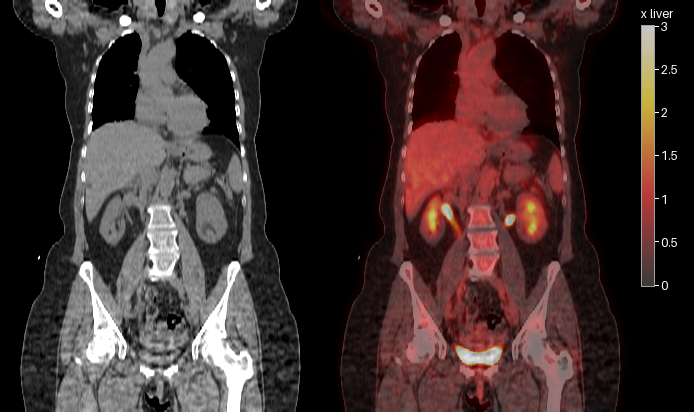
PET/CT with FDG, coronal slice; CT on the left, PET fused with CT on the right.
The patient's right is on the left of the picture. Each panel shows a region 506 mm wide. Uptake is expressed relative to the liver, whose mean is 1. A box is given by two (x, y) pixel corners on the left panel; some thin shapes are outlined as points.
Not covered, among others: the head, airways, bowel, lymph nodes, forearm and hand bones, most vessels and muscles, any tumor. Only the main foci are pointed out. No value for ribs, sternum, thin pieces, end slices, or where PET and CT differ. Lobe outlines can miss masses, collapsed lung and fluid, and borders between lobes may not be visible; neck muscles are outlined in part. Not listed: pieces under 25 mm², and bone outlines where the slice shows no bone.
The plane lies in the middle of the trunk.
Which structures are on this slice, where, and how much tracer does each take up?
Urinary bladder (139, 350)-(179, 364): peak above 3 times the liver's mean, the top of the scale. Left kidney, (196, 194)-(227, 242), mean uptake 1.3 times the liver's. The right kidney is at (99, 197)-(124, 242). The liver is at (85, 122)-(168, 221) and (180, 140)-(190, 146), here 1.0 times the whole liver's mean. The left lower lobe is at (202, 106)-(239, 146), mean uptake 0.1 times the liver's. Right lower lobe at (107, 119)-(123, 121) and (92, 125)-(97, 127). Right middle lobe (92, 84)-(138, 124): mean uptake 0.3 times the liver's. Left upper lobe (176, 31)-(234, 118): mean uptake 0.2 times the liver's. The right upper lobe is at (95, 31)-(140, 90), mean uptake 0.2 times the liver's. The pancreas is at (183, 165)-(213, 183), mean uptake 0.6 times the liver's. Spleen, (227, 153)-(242, 193), mean uptake 0.8 times the liver's. Stomach (170, 140)-(212, 161): mean uptake 0.5 times the liver's. Left thyroid lobe, (163, 0)-(173, 21), mean uptake 0.4 times the liver's. Right thyroid lobe: (147, 0)-(157, 18). The myocardium is at outline (178, 94) (193, 94) (194, 97) (199, 97) (200, 100) (203, 100) (206, 106) (208, 119) (206, 127) (196, 133) (195, 136) (177, 136) (176, 133) (172, 133) (169, 130) (166, 112) (173, 127) (178, 128) (179, 131) (193, 131) (194, 128) (199, 127) (202, 121) (202, 112) (198, 103) (194, 99) (177, 99). Right atrium, (134, 91)-(164, 127), mean uptake 0.8 times the liver's. The left ventricle is at (165, 97)-(201, 130), mean uptake 0.7 times the liver's. The aorta is at (143, 44)-(176, 102) and (160, 169)-(173, 196), mean uptake 0.8 times the liver's. The right iliac artery is at (136, 287)-(140, 296). Left iliac vein at (169, 275)-(184, 292). Left external iliac vein at (189, 303)-(197, 324). Right iliac vein at (139, 265)-(148, 283). The right external iliac vein is at (124, 306)-(130, 320). Inferior vena cava (139, 165)-(156, 208): mean uptake 0.7 times the liver's. Pulmonary artery, (160, 69)-(175, 83), mean uptake 0.8 times the liver's. Left gluteus medius (232, 272)-(255, 349): mean uptake 0.3 times the liver's. Right gluteus medius (59, 278)-(85, 352): mean uptake 0.3 times the liver's. Left gluteus minimus, (226, 300)-(240, 349), mean uptake 0.3 times the liver's. The right gluteus minimus is at (77, 290)-(92, 342), mean uptake 0.4 times the liver's. Left iliopsoas outline (176, 218) (179, 218) (197, 253) (201, 265) (206, 300) (210, 296) (218, 278) (221, 275) (226, 278) (220, 299) (206, 320) (201, 320) (199, 312) (189, 302) (183, 286) (183, 278) (180, 271) (181, 250) (177, 236) (180, 228) and (221, 375)-(224, 380): mean uptake 0.3 times the liver's. The right iliopsoas is at outline (139, 234) (142, 234) (145, 249) (138, 283) (129, 302) (121, 312) (118, 324) (114, 324) (111, 315) (96, 292) (93, 278) (95, 272) (97, 272) (105, 286) (112, 293) (112, 296) (115, 297) (125, 256) (128, 250) (131, 249) (133, 240) and (90, 368)-(99, 380), mean uptake 0.4 times the liver's. The left ilium and acetabulum are at outline (232, 262) (238, 262) (239, 267) (227, 297) (223, 321) (226, 336) (223, 336) (222, 339) (208, 339) (202, 349) (198, 350) (197, 358) (192, 358) (192, 343) (212, 312) (215, 311) (223, 293) (227, 289) (228, 268), mean uptake 0.5 times the liver's. Left pubic bone at (163, 365)-(176, 377). Right ilium and acetabulum outline (83, 262) (90, 262) (91, 277) (97, 296) (124, 340) (126, 346) (124, 358) (119, 358) (118, 350) (114, 349) (110, 342) (106, 342) (105, 339) (97, 339) (97, 334) (94, 333) (95, 318) (91, 293) (88, 284) (79, 274): mean uptake 0.6 times the liver's. Right pubic bone at (140, 365)-(154, 377). Left clavicle: (194, 12)-(203, 21). Right clavicle: (120, 16)-(130, 24). The left femur is at (202, 337)-(252, 411), mean uptake 0.3 times the liver's. Right femur, (87, 337)-(114, 364) and (76, 359)-(80, 364), mean uptake 0.3 times the liver's. Left humerus: (256, 0)-(270, 8). Right humerus (45, 0)-(61, 18): mean uptake 0.4 times the liver's. Vertebrae (parts of three levels), (148, 206)-(173, 227) and (148, 231)-(177, 252) and (150, 253)-(178, 274), mean uptake 0.9 times the liver's. Right ribs at (122, 31)-(130, 36) and (109, 41)-(113, 46) and (96, 56)-(100, 65) and (92, 75)-(95, 83) and (89, 91)-(93, 96) and (88, 103)-(91, 111) and (88, 122)-(91, 133) and (82, 147)-(85, 155) and (81, 172)-(84, 180) and (81, 197)-(83, 202). Left ribs: (194, 28)-(204, 36) and (210, 41)-(215, 46) and (225, 56)-(229, 65) and (231, 72)-(234, 80) and (235, 91)-(237, 99) and (236, 106)-(239, 114) and (237, 122)-(240, 133) and (240, 147)-(243, 155) and (243, 175)-(246, 180) and (242, 197)-(245, 205).
Increased uptake in or close to the left kidney lies at (185, 215)-(195, 224), (208, 203)-(213, 211) and (210, 222)-(215, 230); brightest of these: peak above 3 times the liver's mean, the top of the scale. Increased uptake in or close to the right kidney lies at (109, 209)-(115, 227) and (122, 203)-(132, 217); highest among them: peak above 3 times the liver's mean, the top of the scale.